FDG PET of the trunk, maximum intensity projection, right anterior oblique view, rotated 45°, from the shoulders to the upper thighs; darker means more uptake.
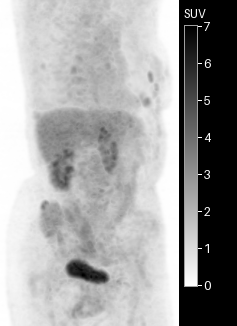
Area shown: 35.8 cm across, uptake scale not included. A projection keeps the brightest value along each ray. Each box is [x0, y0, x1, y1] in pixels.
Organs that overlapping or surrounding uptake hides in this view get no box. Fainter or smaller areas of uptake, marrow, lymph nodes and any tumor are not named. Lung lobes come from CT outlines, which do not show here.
The liver is at [35, 108, 132, 186], projected value about SUV 3.0. Left kidney [93, 122, 125, 188]: peak SUV 4.7 in this picture. Right kidney, [45, 161, 84, 200], peak SUV 5.0 in this picture. Urinary bladder [64, 259, 110, 285]: peak above SUV 7, the top of the scale.